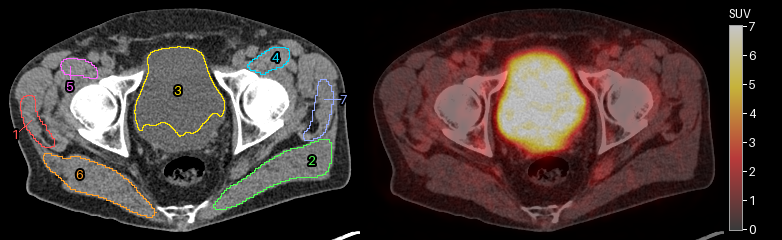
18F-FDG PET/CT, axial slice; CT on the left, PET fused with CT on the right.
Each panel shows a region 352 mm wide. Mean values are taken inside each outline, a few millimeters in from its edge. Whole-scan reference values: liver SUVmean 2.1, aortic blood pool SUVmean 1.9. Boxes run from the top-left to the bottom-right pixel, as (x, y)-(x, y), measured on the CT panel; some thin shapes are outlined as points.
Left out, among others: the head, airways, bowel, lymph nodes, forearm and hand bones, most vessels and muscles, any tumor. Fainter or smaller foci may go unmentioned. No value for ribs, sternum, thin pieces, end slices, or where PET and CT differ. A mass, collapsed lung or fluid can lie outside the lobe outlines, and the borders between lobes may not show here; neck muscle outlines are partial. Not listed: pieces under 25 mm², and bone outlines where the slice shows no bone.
Pelvic level.
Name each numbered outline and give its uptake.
1: right gluteus medius, mean SUV 0.7
2: left gluteus maximus, mean SUV 0.6
3: bladder, peak above the display maximum of SUV 7
4: left iliopsoas muscle, mean SUV 1.1
5: right iliopsoas muscle, mean SUV 0.9
6: right gluteus maximus, mean SUV 0.7
7: left gluteus medius, mean SUV 0.8
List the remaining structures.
Left external iliac or femoral artery: (246, 45)-(257, 57)
Right external iliac or femoral artery: (87, 51)-(99, 61)
Left external iliac or femoral vein: (232, 50)-(245, 66)
Right external iliac or femoral vein: (101, 55)-(114, 67)
Left gluteus minimus: (289, 70)-(311, 130); mean SUV 0.9
Right gluteus minimus: outline (50, 98) (55, 123) (74, 138) (55, 137) (47, 129) (44, 107)
Left pelvic bone around the acetabulum: outline (213, 70) (254, 73) (256, 80) (246, 93) (249, 106) (264, 118) (279, 116) (282, 124) (262, 140) (235, 154) (237, 113) (232, 98) (213, 75); mean SUV 1.0
Right pelvic bone around the acetabulum: outline (141, 70) (142, 80) (125, 99) (123, 141) (128, 155) (124, 157) (81, 135) (84, 128) (99, 125) (112, 106) (109, 96) (97, 86) (101, 79) (134, 75); mean SUV 1.2
Sacrum: outline (206, 201) (205, 206) (196, 210) (191, 221) (189, 221) (190, 216) (188, 214) (184, 215) (178, 212) (177, 215) (169, 217) (158, 207) (183, 207) (184, 205) (197, 207)
Left femur: (243, 77)-(289, 123); mean SUV 0.6
Right femur: (70, 84)-(117, 130); mean SUV 0.7
On PET there is increased uptake at (133, 53)-(221, 150), in or next to the bladder (peak above the display maximum of SUV 7).